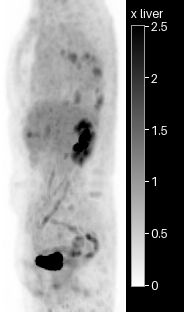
FDG PET of the trunk, maximum intensity projection, seen from the left side, from the shoulders to the upper thighs; darker means more uptake.
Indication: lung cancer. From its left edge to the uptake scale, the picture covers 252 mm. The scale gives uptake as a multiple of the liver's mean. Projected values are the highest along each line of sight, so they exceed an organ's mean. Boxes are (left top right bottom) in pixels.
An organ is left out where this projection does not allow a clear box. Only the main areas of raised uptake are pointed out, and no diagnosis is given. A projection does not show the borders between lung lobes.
| Structure | Location | Uptake |
|---|---|---|
| liver | (22 96 99 180) | projected value about 1.1 x the liver's mean |
| urinary bladder | (34 249 66 272) | peak over 2.5 x liver, where the scale ends |
| kidney region | (69 114 99 167) | peak over 2.5 x liver, where the scale ends |
Focal uptake at the level of the chest, at (68 54 77 62): peak uptake 1.6 times the liver's mean. Focal uptake at the level of the chest, at (93 66 101 75): peak uptake 1.6 times the liver's mean. A focus of increased uptake lies at the level of the chest, at (95 99 101 107); peak uptake 1.6 times the liver's mean.